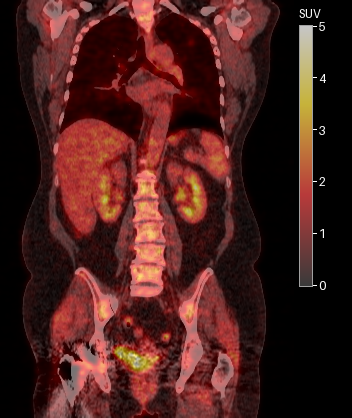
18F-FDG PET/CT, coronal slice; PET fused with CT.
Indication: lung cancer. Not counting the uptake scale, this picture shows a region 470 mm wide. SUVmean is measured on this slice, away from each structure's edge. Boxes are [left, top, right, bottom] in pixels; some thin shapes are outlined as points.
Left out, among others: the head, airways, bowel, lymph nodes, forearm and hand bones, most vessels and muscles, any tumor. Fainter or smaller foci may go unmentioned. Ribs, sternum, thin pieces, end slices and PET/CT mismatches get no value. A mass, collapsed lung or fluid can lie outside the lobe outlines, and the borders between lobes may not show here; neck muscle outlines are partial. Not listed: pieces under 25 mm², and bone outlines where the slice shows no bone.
The plane lies in the middle of the trunk.
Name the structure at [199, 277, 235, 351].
Left gluteus medius, mean SUV 1.2.
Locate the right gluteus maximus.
At [55, 334, 58, 338].
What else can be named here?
Right adrenal: [123, 146, 128, 153]
Right scapula: [50, 9, 78, 40]; mean SUV 1.2
Upper lobe of the right lung: [73, 15, 136, 72]; mean SUV 0.6, well below the liver
Left psoas muscle: [160, 199, 180, 273]; mean SUV 1.0
Spleen: [182, 129, 227, 181]; mean SUV 1.9, similar to the liver
Left humerus: [230, 6, 250, 27]; mean SUV 0.7
Left iliac bone, acetabulum and ischium: outline 205,268 211,268 211,275 207,277 199,292 197,308 195,309 195,335 199,341 201,351 194,370 184,382 183,389 177,393 175,382 181,374 181,356 187,335 184,322 179,316 179,307 196,290 198,279; mean SUV 1.6
Liver: [57, 120, 128, 231]; mean SUV 1.9
Upper lobe of the left lung: [156, 13, 216, 74]; mean SUV 0.6, well below the liver
Right psoas muscle: [116, 202, 131, 265]; mean SUV 0.8
Stomach with its contents: [169, 137, 178, 145]
Left clavicle: [201, 6, 214, 16]
Lower lobe of the right lung: [60, 71, 141, 140]; mean SUV 0.6, well below the liver
Right clavicle: [80, 2, 90, 10]
Vertebrae (parts of 9 levels): [132, 0, 153, 12] and [135, 9, 153, 25] and [142, 24, 150, 33] and [139, 159, 146, 166] and [137, 169, 154, 177] and [134, 178, 157, 198] and [132, 201, 161, 220] and [135, 223, 164, 243] and [132, 244, 164, 263] and [130, 264, 162, 284]; mean SUV 2.3
Pulmonary artery: [167, 66, 183, 81]
Portal or splenic vein: [198, 150, 201, 153]
Left scapula: [225, 17, 241, 40] and [232, 0, 242, 6] and [214, 15, 222, 23]; mean SUV 1.2
Aorta: [149, 101, 170, 162] and [153, 45, 173, 65]; mean SUV 1.5, below the liver
Left iliacus muscle: [184, 281, 194, 295]
Left ribs: [159, 0, 178, 12] and [189, 19, 199, 25] and [203, 28, 209, 35] and [210, 36, 215, 44] and [213, 47, 218, 55] and [215, 60, 220, 68] and [219, 77, 223, 85] and [219, 94, 223, 104] and [220, 116, 223, 130] and [224, 144, 227, 156] and [226, 176, 230, 186]
Lower lobe of the left lung: [167, 71, 222, 136]; mean SUV 0.5, well below the liver
Sacrum: [129, 285, 162, 297] and [110, 294, 119, 310]; mean SUV 1.8
Right pelvic bone: [76, 266, 112, 391]; mean SUV 1.6
Left kidney: [165, 161, 206, 222]; mean SUV 2.4, above the liver
Right kidney: [92, 159, 126, 222]; mean SUV 2.3, above the liver
Right femur: [61, 349, 87, 406]; mean SUV 0.6
Right humerus: [43, 0, 62, 18]; mean SUV 0.7
Right ribs: [109, 2, 126, 14] and [131, 13, 133, 16] and [90, 21, 98, 25] and [81, 26, 87, 33] and [76, 34, 81, 40] and [73, 45, 78, 51] and [71, 56, 75, 65] and [67, 71, 72, 81] and [64, 90, 68, 100] and [59, 112, 63, 125] and [54, 142, 56, 153] and [55, 174, 56, 185]
Right gluteus medius: [54, 276, 90, 342]; mean SUV 1.3
Left adrenal: [170, 152, 173, 155]
Left atrium: [132, 84, 155, 98]; mean SUV 1.5, below the liver
Left femur: [211, 352, 232, 396]; mean SUV 0.9
Left gluteus minimus: [203, 337, 211, 346]
Increased uptake in or close to the left kidney lies at [194, 186, 196, 188]; SUV up to 4.5 here.
There is also increased uptake at [127, 352, 141, 366] and [117, 351, 122, 357] (highest among them: SUV up to 4.9 here).